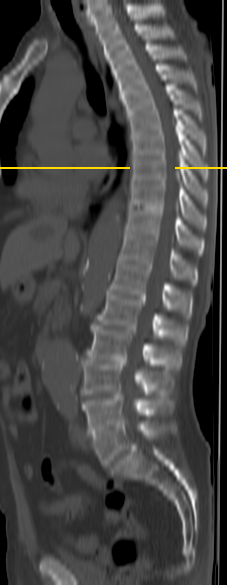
Sagittal CT along the spine; the yellow line, broken over the vertebra, marks the level of the next picture.
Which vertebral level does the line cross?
Level: T8.
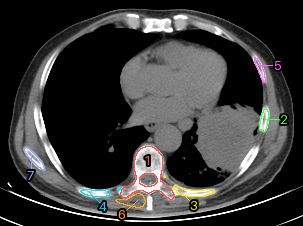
CT, axial slice, soft-tissue window.
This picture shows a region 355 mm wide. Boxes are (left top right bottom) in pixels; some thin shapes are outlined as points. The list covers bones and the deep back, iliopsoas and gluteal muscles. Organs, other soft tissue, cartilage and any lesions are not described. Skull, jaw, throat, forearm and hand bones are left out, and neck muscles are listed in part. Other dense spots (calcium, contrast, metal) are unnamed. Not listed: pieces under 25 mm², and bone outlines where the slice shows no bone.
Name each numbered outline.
1: T8 vertebra
2: left 6th rib
3: left 8th rib
4: right 8th rib
5: left 5th rib
6: right deep back muscles
7: right scapula
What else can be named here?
Part of T7: (147 196 151 209)
Left 4th rib: (216 29 230 38)
Left 7th rib: (237 148 257 176)
Right 5th rib: (40 56 54 86)
Right 6th rib: (35 111 45 138)
Right 7th rib: (46 147 62 175)
Sternum: (144 18 172 31)
Left deep back muscles: (153 194 183 209)